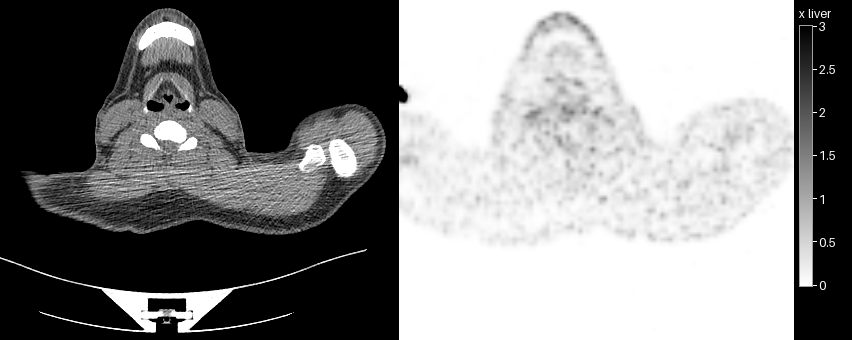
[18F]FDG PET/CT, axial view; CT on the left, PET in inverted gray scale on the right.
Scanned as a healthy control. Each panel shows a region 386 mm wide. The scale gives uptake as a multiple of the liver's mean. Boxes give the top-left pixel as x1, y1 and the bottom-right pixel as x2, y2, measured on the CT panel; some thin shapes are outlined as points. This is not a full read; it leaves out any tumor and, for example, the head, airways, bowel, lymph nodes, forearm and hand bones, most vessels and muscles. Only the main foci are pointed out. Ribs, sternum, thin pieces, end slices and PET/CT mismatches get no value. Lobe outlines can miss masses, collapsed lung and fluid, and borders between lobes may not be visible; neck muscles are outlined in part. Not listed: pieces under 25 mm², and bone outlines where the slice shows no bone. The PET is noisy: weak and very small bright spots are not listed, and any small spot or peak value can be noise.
Level of the middle cervical spine.
Structures:
- Left deep back muscles (part): x1=175 y1=158 x2=198 y2=182; mean uptake 0.5 times the liver's
- Right deep back muscles (part): x1=140 y1=168 x2=150 y2=176
- Left clavicle: x1=298 y1=146 x2=325 y2=169; mean uptake 0.2 times the liver's
- Left scapula: x1=329 y1=140 x2=356 y2=176; mean uptake 0.1 times the liver's
- Cervical vertebrae (parts of two levels): x1=160 y1=120 x2=181 y2=139 and x1=155 y1=128 x2=162 y2=137 and x1=175 y1=129 x2=185 y2=141 and x1=140 y1=134 x2=156 y2=145 and x1=182 y1=137 x2=196 y2=145 and x1=180 y1=145 x2=194 y2=148
Focal uptake beside the right arm, where the CT shows air, at x1=0 y1=85 x2=8 y2=102: peak above 3 times the liver's mean, the top of the scale. Tracer in an arm vein, in the injection line or on the skin can give uptake in or beside an arm.